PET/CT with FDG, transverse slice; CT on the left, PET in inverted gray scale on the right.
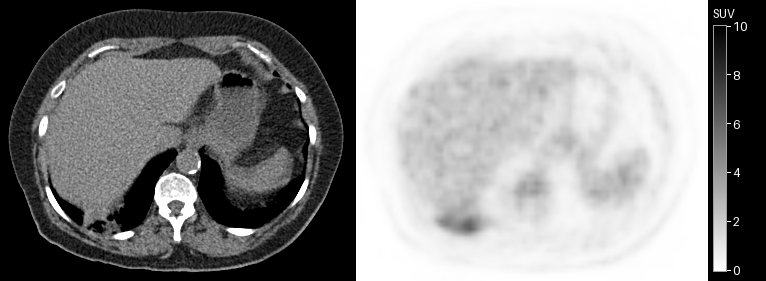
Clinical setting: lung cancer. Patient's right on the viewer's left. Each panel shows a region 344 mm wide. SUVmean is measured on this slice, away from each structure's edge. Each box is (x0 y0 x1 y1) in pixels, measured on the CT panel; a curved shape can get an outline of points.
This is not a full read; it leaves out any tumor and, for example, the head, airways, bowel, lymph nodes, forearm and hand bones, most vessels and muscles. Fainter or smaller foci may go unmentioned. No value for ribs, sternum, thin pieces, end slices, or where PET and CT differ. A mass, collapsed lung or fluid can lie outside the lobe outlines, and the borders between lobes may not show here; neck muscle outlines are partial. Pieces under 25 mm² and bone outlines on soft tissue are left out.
Lower chest and upper abdomen.
[{"structure": "liver", "location": "(47 54 220 215)", "uptake": "SUVmean 2.2"}, {"structure": "left lower lobe", "location": "outline 201,156 216,163 220,193 238,207 269,202 292,183 303,179 302,184 280,212 259,226 229,226 213,218 201,198 198,190 203,169", "uptake": "SUVmean 0.7, well below the liver"}, {"structure": "right lower lobe", "location": "outline 169,151 176,155 157,177 145,215 136,226 130,227 135,221 122,208 129,194 147,165 and (55 194 80 221)", "uptake": "SUVmean 1.0, below the liver"}, {"structure": "spleen", "location": "(226 146 289 192)", "uptake": "SUVmean 2.5, similar to the liver"}, {"structure": "stomach", "location": "(193 70 263 161)", "uptake": "SUVmean 1.2, below the liver"}, {"structure": "aorta", "location": "(177 148 200 172)", "uptake": "SUVmean 1.6, below the liver"}, {"structure": "inferior vena cava", "location": "(153 140 171 152)"}, {"structure": "left deep back muscles", "location": "(183 220 239 253)", "uptake": "SUVmean 0.7"}, {"structure": "right deep back muscles", "location": "(123 220 171 253)", "uptake": "SUVmean 0.7"}, {"structure": "vertebrae (parts of two levels)", "location": "(155 174 196 213) and (164 213 191 239)", "uptake": "SUVmean 3.1"}, {"structure": "right ribs", "location": "(52 80 65 96) and (40 116 46 133) and (46 186 68 219) and (113 231 132 238)"}, {"structure": "left ribs", "location": "(295 86 305 99) and (309 125 314 141) and (294 179 308 202) and (229 228 254 235)"}]
There is a focus of increased uptake in the chest, right of the midline, next to the right lower lobe and a right rib (peak SUV 3.5 in this picture), at (124 220 128 229).
There is also increased uptake at (84 215 122 233) (peak SUV 6.1 in this picture).